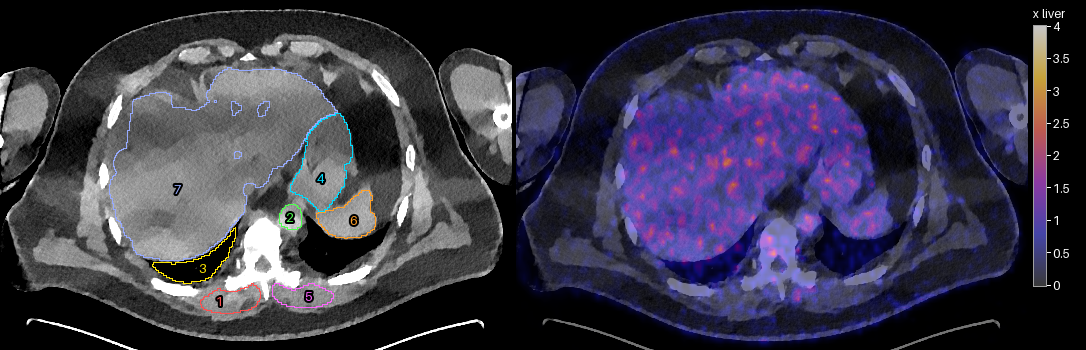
18F-FDG PET/CT, axial slice; CT on the left, PET fused with CT on the right.
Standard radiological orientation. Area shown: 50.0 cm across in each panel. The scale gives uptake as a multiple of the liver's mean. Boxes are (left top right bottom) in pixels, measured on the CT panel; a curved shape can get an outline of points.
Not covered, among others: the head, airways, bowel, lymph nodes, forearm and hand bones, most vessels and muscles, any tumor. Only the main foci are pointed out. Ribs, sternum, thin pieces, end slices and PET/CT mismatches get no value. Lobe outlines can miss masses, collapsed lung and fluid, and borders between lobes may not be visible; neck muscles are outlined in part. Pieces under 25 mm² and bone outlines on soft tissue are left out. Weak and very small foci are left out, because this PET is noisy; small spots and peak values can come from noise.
Lower chest and upper abdomen.
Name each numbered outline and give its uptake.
1: right deep back muscles, mean uptake 0.4 times the liver's
2: aorta, mean uptake 1.1 times the liver's
3: right lower lobe, mean uptake 0.6 times the liver's
4: stomach, mean uptake 1.0 times the liver's; in or next to it: peak uptake 2.7 times the liver's mean
5: left deep back muscles, mean uptake 0.6 times the liver's
6: spleen, mean uptake 1.0 times the liver's
7: liver, mean uptake on this slice 1.0 times the whole liver's mean
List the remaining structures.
Left lower lobe: (299 218 387 273); mean uptake 0.4 times the liver's
Inferior vena cava: (244 184 254 195)
Portal and splenic vein: (235 152 240 157)
Left humerus: (493 96 511 128); mean uptake 0.3 times the liver's
Sternum: (242 54 253 60)
Vertebrae (parts of two levels): (226 219 298 290) and (262 285 268 298); mean uptake 0.9 times the liver's
Right ribs: (107 96 120 127) and (100 163 106 187) and (109 217 119 242) and (151 279 200 295)
Left ribs: outline 374,71 390,83 396,93 397,104 386,95 385,91 375,81 372,76 and (406 145 413 169) and (398 197 407 224) and (326 267 370 284)